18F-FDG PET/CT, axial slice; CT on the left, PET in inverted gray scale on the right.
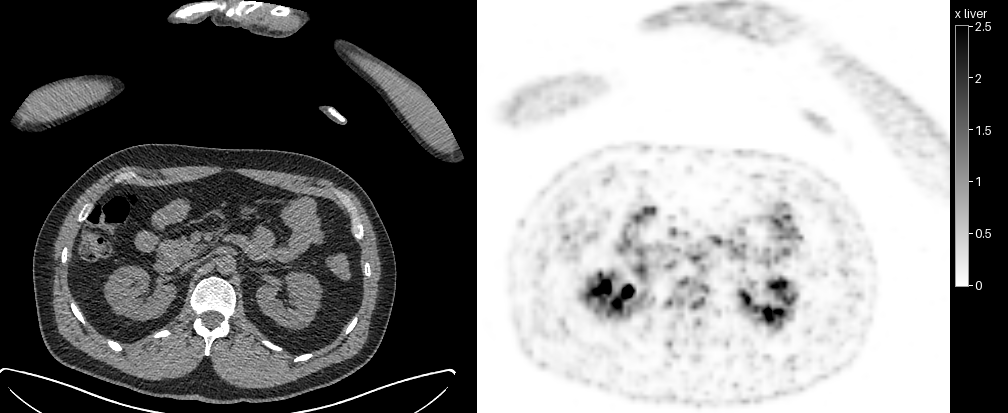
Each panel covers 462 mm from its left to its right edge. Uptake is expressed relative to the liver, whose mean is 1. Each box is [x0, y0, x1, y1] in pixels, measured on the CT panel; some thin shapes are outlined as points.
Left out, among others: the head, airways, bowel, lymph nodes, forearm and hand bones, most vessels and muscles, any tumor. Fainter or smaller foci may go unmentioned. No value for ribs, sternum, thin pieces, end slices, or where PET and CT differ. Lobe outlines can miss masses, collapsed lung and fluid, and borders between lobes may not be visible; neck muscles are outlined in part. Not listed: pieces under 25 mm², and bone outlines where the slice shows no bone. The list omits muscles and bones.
Abdomen.
On this slice:
Left kidney: [256, 273, 321, 328]; about 1.6 x liver
Right kidney: [105, 267, 177, 321]; about 1.6 x liver
Liver: [70, 251, 75, 275]
Pancreas: [158, 237, 200, 262]; about 0.6 x liver
Aorta: [216, 256, 235, 276]; about 0.7 x liver
IVC: [182, 262, 195, 270]
On PET there is increased uptake at [265, 293, 272, 304], [285, 306, 306, 321] and [293, 281, 309, 289], in or next to the left kidney (brightest of these: peak above the display maximum of 2.5 x liver). Increased uptake in or close to the right kidney lies at [111, 273, 134, 297] and [134, 284, 157, 310]; brightest of these: peak above the display maximum of 2.5 x liver.